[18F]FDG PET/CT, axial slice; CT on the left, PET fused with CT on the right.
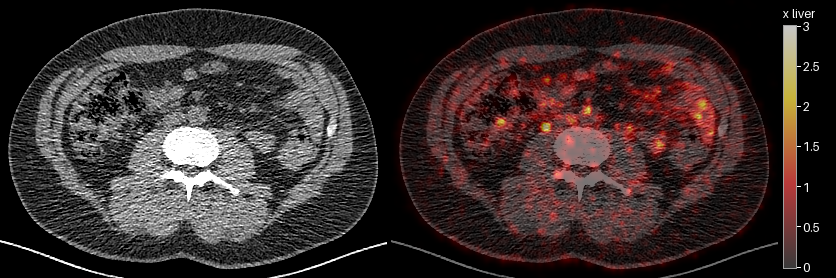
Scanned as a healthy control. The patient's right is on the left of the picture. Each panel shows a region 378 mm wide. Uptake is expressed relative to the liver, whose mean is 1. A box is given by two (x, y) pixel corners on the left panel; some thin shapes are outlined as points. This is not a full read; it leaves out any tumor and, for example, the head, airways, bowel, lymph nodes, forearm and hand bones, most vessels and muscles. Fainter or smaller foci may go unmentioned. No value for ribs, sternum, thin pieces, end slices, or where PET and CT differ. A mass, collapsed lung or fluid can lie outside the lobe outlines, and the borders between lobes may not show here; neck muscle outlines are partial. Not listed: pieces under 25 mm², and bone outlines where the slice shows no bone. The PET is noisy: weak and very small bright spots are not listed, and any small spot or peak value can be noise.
The slice passes through the abdomen.
The aorta is at (187, 106)-(206, 125), mean uptake 0.9 times the liver's. Inferior vena cava at (166, 113)-(184, 123). Left deep back muscles (194, 190)-(262, 240): mean uptake 0.2 times the liver's. Right deep back muscles (114, 187)-(183, 234): mean uptake 0.3 times the liver's. The left psoas is at (218, 131)-(253, 180), mean uptake 0.2 times the liver's. Right psoas, (129, 130)-(162, 175), mean uptake 0.2 times the liver's. Vertebra (163, 127)-(217, 166) and outline (168, 171) (180, 171) (188, 178) (210, 171) (221, 181) (236, 188) (237, 192) (231, 192) (228, 187) (211, 178) (202, 184) (195, 183) (188, 200) (185, 183) (163, 177): mean uptake 0.3 times the liver's.
Further areas of uptake in the abdomen or pelvis: (151, 123)-(157, 130); peak uptake 2.7 times the liver's mean.